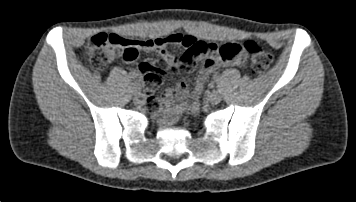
CT, axial slice, soft-tissue window.
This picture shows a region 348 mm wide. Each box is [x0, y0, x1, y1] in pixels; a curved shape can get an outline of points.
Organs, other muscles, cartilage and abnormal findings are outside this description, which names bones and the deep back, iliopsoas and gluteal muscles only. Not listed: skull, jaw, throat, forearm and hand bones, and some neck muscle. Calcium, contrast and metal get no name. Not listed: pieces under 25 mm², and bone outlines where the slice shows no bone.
Pelvic level.
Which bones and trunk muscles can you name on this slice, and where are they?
| Structure | Location |
|---|---|
| left ilium | outline 297,29 309,35 309,43 298,59 298,68 264,104 249,160 231,164 227,142 234,108 257,105 282,77 293,54 |
| right ilium | outline 53,27 61,29 66,64 84,94 98,107 117,108 115,115 121,132 118,138 120,155 115,166 102,166 96,158 95,122 89,105 59,74 55,50 47,41 47,33 |
| sacrum | [118, 110, 230, 177] |
| left deep back muscles | [181, 167, 208, 179] |
| right deep back muscles | [132, 165, 168, 179] |
| left gluteus maximus | [249, 125, 310, 169] and [226, 170, 242, 175] |
| right gluteus maximus | [47, 126, 96, 167] and [110, 171, 126, 175] |
| left gluteus medius | [258, 57, 320, 139] |
| right gluteus medius | [33, 66, 94, 142] |
| left gluteus minimus | [286, 63, 303, 89] |
| right gluteus minimus | outline 49,51 54,57 57,73 74,91 74,95 63,89 50,76 49,63 47,62 |
| left iliopsoas | [215, 44, 291, 104] |
| right iliopsoas | [69, 56, 134, 105] |